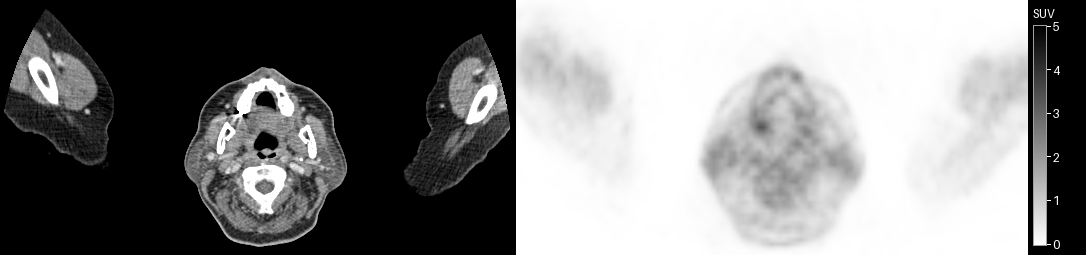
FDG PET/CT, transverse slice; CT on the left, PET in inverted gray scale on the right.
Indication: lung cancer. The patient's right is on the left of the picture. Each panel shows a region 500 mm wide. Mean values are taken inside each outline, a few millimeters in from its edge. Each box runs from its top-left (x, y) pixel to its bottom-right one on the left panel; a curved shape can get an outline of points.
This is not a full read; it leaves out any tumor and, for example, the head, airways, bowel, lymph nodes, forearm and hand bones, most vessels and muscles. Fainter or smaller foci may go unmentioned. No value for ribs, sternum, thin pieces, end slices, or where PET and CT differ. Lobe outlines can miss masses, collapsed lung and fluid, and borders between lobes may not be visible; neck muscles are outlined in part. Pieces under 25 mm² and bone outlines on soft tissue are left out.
Level of the upper cervical spine.
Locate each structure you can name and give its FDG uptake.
| Structure | Location | Uptake |
|---|---|---|
| left humerus | (467, 84) to (497, 123) | SUVmean 1.0 |
| right humerus | (28, 56) to (58, 104) | SUVmean 1.1 |
| cervical vertebra | (242, 166) to (284, 213) | SUVmean 1.9 |